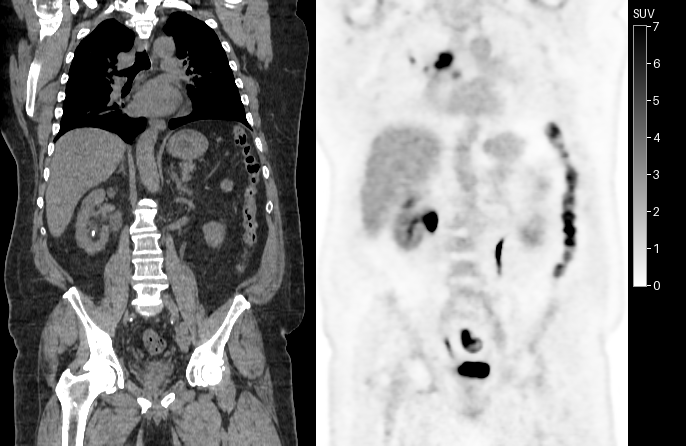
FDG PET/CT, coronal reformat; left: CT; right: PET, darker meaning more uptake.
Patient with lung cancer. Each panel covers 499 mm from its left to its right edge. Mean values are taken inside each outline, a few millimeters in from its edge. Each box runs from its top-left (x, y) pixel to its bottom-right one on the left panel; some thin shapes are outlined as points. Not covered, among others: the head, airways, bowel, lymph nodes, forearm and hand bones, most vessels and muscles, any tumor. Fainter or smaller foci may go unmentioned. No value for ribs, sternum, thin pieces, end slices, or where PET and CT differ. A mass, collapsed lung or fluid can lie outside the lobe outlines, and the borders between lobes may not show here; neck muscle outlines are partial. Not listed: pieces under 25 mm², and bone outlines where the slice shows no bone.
The plane lies in the middle of the trunk.
Structures:
- Left adrenal gland: outline (171, 170) (176, 173) (181, 184) (185, 185) (189, 189) (187, 193) (185, 191) (181, 191) (180, 193) (177, 190) (176, 185) (173, 181) (171, 181) (171, 177) (169, 176) (168, 171)
- Right adrenal gland: (116, 159) to (125, 174)
- Urinary bladder: (144, 362) to (171, 379); peak above SUV 7, the top of the scale
- Left kidney: (204, 222) to (224, 246); SUVmean 2.5, similar to the liver
- Right kidney: (76, 189) to (107, 254) and (108, 189) to (114, 197); SUVmean 2.8, above the liver
- Liver: (45, 128) to (125, 237); SUVmean 2.3
- Left lower lobe: (169, 105) to (249, 128); SUVmean 0.5, well below the liver
- Right lower lobe: (54, 89) to (145, 142); SUVmean 0.7, well below the liver
- Right middle lobe: (65, 98) to (72, 100)
- Left upper lobe: (164, 12) to (241, 107); SUVmean 0.6, well below the liver
- Right upper lobe: (65, 19) to (133, 97); SUVmean 0.6, well below the liver
- Pancreas: (180, 161) to (194, 174); SUVmean 1.5, below the liver
- Stomach: (166, 129) to (207, 160); SUVmean 1.7, below the liver
- Left atrium: (135, 80) to (177, 114); SUVmean 1.8, below the liver
- Aorta: (136, 129) to (158, 191) and (154, 37) to (173, 55); SUVmean 1.8, below the liver
- Left iliac artery: (180, 324) to (189, 342)
- Left iliac vein: (160, 292) to (177, 319) and (177, 327) to (188, 351); SUVmean 1.7, below the liver
- Portal and splenic vein: (182, 175) to (189, 181)
- Pulmonary artery: (161, 59) to (176, 71) and (115, 86) to (120, 92); SUVmean 1.7, below the liver
- Left gluteus medius: (243, 315) to (260, 363); SUVmean 0.5
- Right gluteus medius: (42, 301) to (74, 382); SUVmean 0.5
- Left gluteus minimus: (228, 320) to (245, 368); SUVmean 0.5
- Right gluteus minimus: (66, 320) to (87, 370); SUVmean 0.6
- Left iliopsoas: outline (168, 238) (176, 256) (192, 276) (196, 298) (205, 317) (231, 297) (231, 307) (227, 316) (203, 344) (194, 344) (190, 332) (183, 324) (172, 295) (166, 267) (166, 241) and (219, 374) to (231, 410); SUVmean 0.6
- Right iliopsoas: (81, 233) to (130, 333); SUVmean 0.5
- Left ilium and acetabulum: outline (236, 296) (242, 296) (249, 304) (249, 307) (242, 310) (231, 325) (228, 337) (223, 345) (220, 363) (206, 365) (200, 374) (201, 382) (191, 386) (186, 380) (186, 369) (194, 350) (209, 341) (224, 323); SUVmean 1.0
- Left pubic bone: (161, 394) to (174, 407); SUVmean 1.2
- Right ilium and acetabulum: outline (71, 287) (76, 290) (87, 316) (110, 339) (114, 358) (121, 371) (122, 387) (118, 386) (117, 378) (113, 377) (106, 368) (101, 366) (96, 366) (90, 370) (86, 368) (85, 364) (90, 358) (87, 332) (71, 303) (67, 298) (63, 298) (65, 292); SUVmean 1.0
- Right pubic bone: (138, 397) to (150, 412)
- Sacrum: (142, 313) to (150, 314)
- Right clavicle: (83, 0) to (95, 8)
- Left femur: (201, 364) to (222, 386); SUVmean 0.7
- Right femur: (56, 364) to (114, 445); SUVmean 0.9
- Left humerus: (223, 0) to (242, 4)
- Right humerus: (33, 0) to (61, 18); SUVmean 0.6
- Left scapula: (225, 3) to (232, 8)
- Right scapula: (26, 63) to (39, 116) and (39, 12) to (62, 39) and (70, 0) to (77, 13); SUVmean 1.0
- Vertebrae (parts of 8 levels): (127, 0) to (136, 4) and (144, 0) to (156, 2) and (115, 0) to (162, 20) and (135, 23) to (151, 37) and (139, 199) to (154, 205) and (130, 210) to (155, 232) and (132, 234) to (160, 253) and (132, 259) to (165, 279) and (133, 285) to (166, 303); SUVmean 1.7
- Right ribs: (105, 5) to (114, 13) and (127, 19) to (132, 25) and (77, 30) to (87, 37) and (66, 52) to (73, 62) and (61, 75) to (67, 83) and (57, 93) to (64, 100) and (55, 108) to (61, 118) and (52, 124) to (58, 134) and (48, 143) to (53, 155) and (44, 168) to (48, 179) and (37, 198) to (41, 207) and (40, 227) to (44, 233)
- Left ribs: (162, 0) to (190, 9) and (205, 19) to (215, 27) and (222, 42) to (229, 51) and (229, 63) to (235, 71) and (235, 79) to (242, 88) and (241, 96) to (247, 104) and (246, 114) to (252, 125) and (256, 138) to (261, 149) and (263, 166) to (268, 177) and (266, 201) to (271, 212)
Increased uptake in or close to the right kidney lies at (89, 199) to (95, 207) and (90, 212) to (121, 239); highest among them: peak above SUV 7, the top of the scale.
Focal uptake in the right lung field, in or next to the right upper lobe, at (117, 51) to (137, 71): peak above SUV 7, the top of the scale. A focus of increased uptake lies in the chest, left of the midline, next to the left lower lobe, at (233, 122) to (242, 137); peak SUV 6.3 in this picture. A focus of increased uptake lies in the chest, near the midline, at (136, 72) to (142, 78); peak SUV 3.7 in this picture.
There is also increased uptake at (246, 170) to (259, 246), (144, 329) to (161, 351), (239, 264) to (246, 275), (129, 341) to (132, 347) and (249, 252) to (252, 258) (highest among them: peak above SUV 7, the top of the scale), outside the named organs. Uptake is also increased at (179, 240) to (186, 267) (peak above SUV 7, the top of the scale).